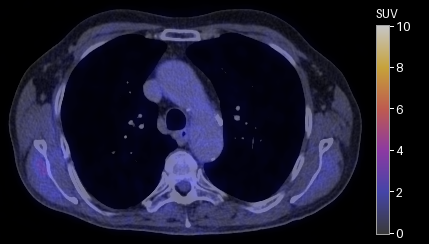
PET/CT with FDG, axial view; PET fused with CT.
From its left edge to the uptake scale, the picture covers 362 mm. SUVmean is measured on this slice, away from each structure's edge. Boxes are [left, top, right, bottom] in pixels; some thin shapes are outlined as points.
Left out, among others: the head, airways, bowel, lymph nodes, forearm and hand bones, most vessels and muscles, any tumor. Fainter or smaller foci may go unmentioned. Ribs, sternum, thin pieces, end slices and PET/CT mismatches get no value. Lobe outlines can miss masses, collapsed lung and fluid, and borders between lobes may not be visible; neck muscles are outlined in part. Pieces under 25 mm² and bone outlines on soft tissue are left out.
The slice passes through the chest.
Structures:
- Lower lobe of the left lung: [204, 160, 280, 200]; mean SUV 0.3
- Upper lobe of the left lung: [187, 33, 303, 182]; mean SUV 0.3
- Upper lobe of the right lung: [61, 35, 176, 208]; mean SUV 0.3
- Aorta: [158, 61, 223, 162]; mean SUV 1.5
- Left paraspinal muscles: [192, 203, 226, 222]; mean SUV 0.9
- Right paraspinal muscles: [151, 203, 182, 223]; mean SUV 1.2
- Left scapula: outline 328,138 332,139 332,143 322,154 318,173 308,188 298,198 291,201 292,197 306,188 316,172 319,166 319,143 321,140
- Right scapula: outline 36,140 45,142 50,172 59,187 67,195 76,199 75,203 64,196 49,176 45,158 34,145
- Sternum: [161, 29, 199, 40]
- Vertebrae (parts of two levels): [166, 152, 196, 169] and outline 191,172 201,189 216,193 222,200 219,203 205,199 191,202 169,200 154,211 147,211 149,203 169,186 171,175 177,177 and [186, 214, 190, 226]; mean SUV 1.2
- Right ribs: [81, 42, 102, 59] and [55, 86, 63, 116] and [61, 137, 69, 157] and [69, 166, 114, 214] and [154, 175, 167, 194]
- Left ribs: [270, 43, 296, 68] and [306, 107, 311, 137] and [291, 155, 302, 180] and [198, 171, 215, 189] and [246, 193, 282, 213]